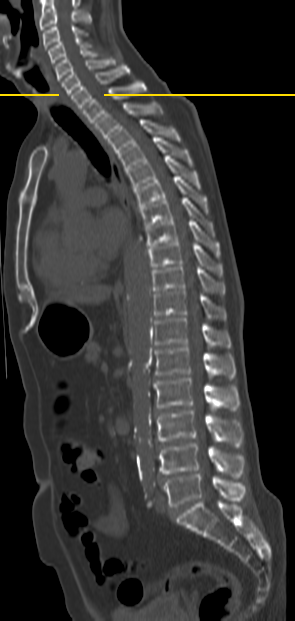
Sagittal CT along the spine; the yellow line, broken over the vertebra, marks the level of the next picture.
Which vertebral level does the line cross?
The slice is at C7.
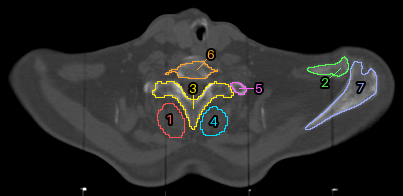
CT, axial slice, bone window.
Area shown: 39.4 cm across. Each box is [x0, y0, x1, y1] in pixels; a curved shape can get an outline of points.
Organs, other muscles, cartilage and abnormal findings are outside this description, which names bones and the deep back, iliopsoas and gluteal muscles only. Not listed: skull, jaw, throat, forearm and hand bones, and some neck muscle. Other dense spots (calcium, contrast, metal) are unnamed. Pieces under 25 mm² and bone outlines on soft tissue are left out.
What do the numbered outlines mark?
1: right paraspinal muscles
2: left clavicle
3: T1
4: left paraspinal muscles
5: left rib 1
6: C7
7: left scapula
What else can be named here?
Right rib 1: [144, 82, 156, 91]